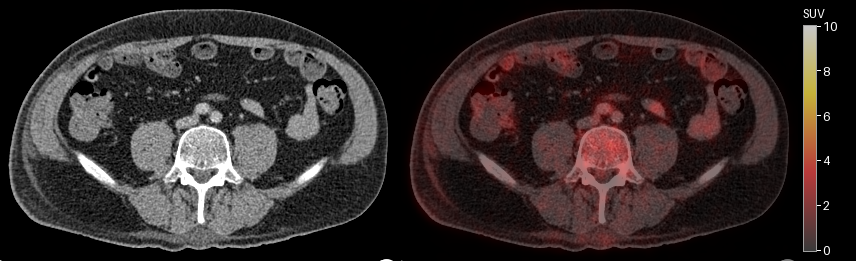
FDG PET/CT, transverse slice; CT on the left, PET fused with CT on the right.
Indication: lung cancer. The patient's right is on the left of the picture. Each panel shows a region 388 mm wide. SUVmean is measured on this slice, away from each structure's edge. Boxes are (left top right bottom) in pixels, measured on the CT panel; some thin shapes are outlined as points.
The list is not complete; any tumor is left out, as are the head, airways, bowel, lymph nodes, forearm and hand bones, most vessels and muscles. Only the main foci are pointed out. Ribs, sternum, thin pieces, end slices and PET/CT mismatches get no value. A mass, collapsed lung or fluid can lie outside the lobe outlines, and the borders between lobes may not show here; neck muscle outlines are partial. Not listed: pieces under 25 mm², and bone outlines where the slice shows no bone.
Level of the iliac crests.
Left common iliac artery: (211 111 222 123). Right common iliac artery: (194 104 208 115). The left deep back muscles are at (209 187 268 232), SUVmean about 0.8. The right deep back muscles are at (134 187 194 230), SUVmean about 0.8. Left psoas (234 125 274 175): SUVmean about 0.8. Right psoas, (132 122 173 170), SUVmean about 0.8. Left ilium at (292 159 325 186). Right ilium: outline 75,151 105,171 116,184 111,186 103,183 84,169. The vertebra is at (165 127 240 223), SUVmean about 2.4.